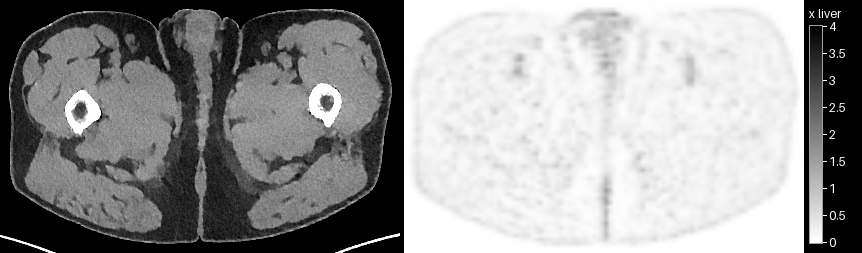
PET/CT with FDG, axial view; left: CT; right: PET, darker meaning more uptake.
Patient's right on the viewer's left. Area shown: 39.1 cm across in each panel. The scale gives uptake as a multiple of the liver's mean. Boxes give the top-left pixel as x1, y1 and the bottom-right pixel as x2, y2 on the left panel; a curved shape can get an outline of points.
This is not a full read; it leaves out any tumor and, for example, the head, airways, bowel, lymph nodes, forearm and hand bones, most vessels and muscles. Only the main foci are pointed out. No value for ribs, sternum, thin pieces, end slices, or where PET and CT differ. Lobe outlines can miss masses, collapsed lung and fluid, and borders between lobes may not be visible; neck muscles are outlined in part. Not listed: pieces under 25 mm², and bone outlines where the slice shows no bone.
Upper thighs.
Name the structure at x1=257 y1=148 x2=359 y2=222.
Left gluteus maximus, mean uptake 0.2 times the liver's.
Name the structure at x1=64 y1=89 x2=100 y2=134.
Right femur, mean uptake 0.3 times the liver's.
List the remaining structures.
Left femur: x1=308 y1=82 x2=341 y2=126; mean uptake 0.2 times the liver's
Right gluteus maximus: x1=34 y1=153 x2=157 y2=227; mean uptake 0.2 times the liver's